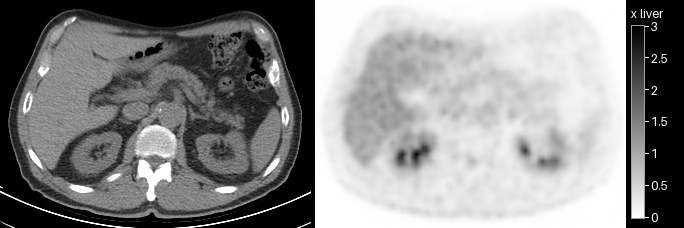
[18F]FDG PET/CT, axial view; CT on the left, PET in inverted gray scale on the right.
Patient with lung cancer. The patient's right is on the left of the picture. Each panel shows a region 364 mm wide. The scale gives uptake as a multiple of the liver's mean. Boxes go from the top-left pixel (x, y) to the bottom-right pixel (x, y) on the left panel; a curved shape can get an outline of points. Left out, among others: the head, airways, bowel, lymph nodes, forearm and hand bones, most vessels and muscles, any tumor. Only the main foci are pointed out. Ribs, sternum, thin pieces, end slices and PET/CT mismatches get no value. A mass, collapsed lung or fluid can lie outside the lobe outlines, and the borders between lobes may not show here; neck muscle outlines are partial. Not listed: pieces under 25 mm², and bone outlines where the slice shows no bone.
Abdomen.
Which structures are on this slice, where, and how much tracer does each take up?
Anatomy and uptake:
Left adrenal gland: (189, 109) to (206, 119)
Right adrenal gland: (120, 119) to (131, 124)
Left kidney: (196, 130) to (247, 173); mean uptake 1.1 times the liver's
Right kidney: (71, 132) to (122, 173); mean uptake 1.4 times the liver's
Liver: (29, 27) to (159, 168); here 1.0 times the whole liver's mean
Pancreas: (148, 62) to (206, 102) and outline (211, 97) (214, 98) (213, 106) (216, 109) (242, 116) (243, 126) (238, 128) (203, 111) (201, 106) (204, 106); mean uptake 0.6 times the liver's
Spleen: (251, 109) to (280, 170); mean uptake 0.5 times the liver's
Stomach: (119, 41) to (175, 70); mean uptake 0.7 times the liver's
Aorta: (158, 102) to (183, 127); mean uptake 0.7 times the liver's
Inferior vena cava: (123, 101) to (148, 119); mean uptake 0.7 times the liver's
Portal and splenic vein: (117, 88) to (151, 100) and (180, 84) to (196, 102)
Left deep back muscles: (159, 176) to (215, 207); mean uptake 0.3 times the liver's
Right deep back muscles: (95, 176) to (145, 205); mean uptake 0.3 times the liver's
Left psoas: (179, 151) to (183, 161)
Right psoas: (125, 144) to (131, 160)
Vertebrae (parts of two levels): outline (155, 125) (168, 130) (174, 136) (173, 140) (161, 140) (156, 152) (152, 138) (156, 134) (162, 133) (152, 131) (141, 134) (145, 128) and (137, 161) to (146, 176) and (162, 164) to (170, 180) and (143, 168) to (164, 199)
Right ribs: (39, 67) to (47, 75) and (23, 93) to (31, 113) and (29, 150) to (41, 167) and (108, 174) to (119, 180) and (70, 185) to (92, 192)
Left ribs: (272, 77) to (278, 85) and (282, 108) to (288, 124) and (264, 159) to (278, 175) and (215, 187) to (235, 192)
On PET there is increased uptake at (83, 151) to (89, 161) and (97, 146) to (112, 162), in or next to the right kidney (brightest of these: peak above 3 times the liver's mean, the top of the scale).